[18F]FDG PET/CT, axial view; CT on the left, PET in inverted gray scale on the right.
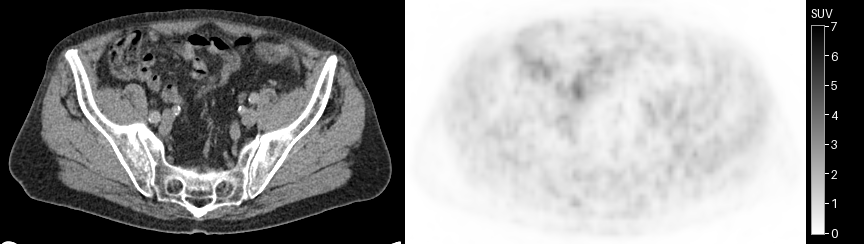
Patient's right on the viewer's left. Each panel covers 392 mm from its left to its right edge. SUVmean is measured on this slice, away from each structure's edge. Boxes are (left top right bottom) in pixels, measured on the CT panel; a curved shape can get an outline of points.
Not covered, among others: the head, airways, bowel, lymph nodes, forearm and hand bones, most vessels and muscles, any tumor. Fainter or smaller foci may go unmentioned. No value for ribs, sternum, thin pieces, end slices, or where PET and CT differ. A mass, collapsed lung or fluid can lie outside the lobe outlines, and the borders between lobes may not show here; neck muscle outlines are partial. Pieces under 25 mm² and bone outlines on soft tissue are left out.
Pelvis.
[{"structure": "left iliac artery", "location": "(249 93 256 102)"}, {"structure": "right iliac artery", "location": "(149 111 159 122)"}, {"structure": "left iliac vein", "location": "(242 110 256 126)"}, {"structure": "right iliac vein", "location": "(162 111 171 122)"}, {"structure": "left paraspinal muscles", "location": "(217 210 228 215)"}, {"structure": "right paraspinal muscles", "location": "(162 202 188 216)"}, {"structure": "left gluteus maximus", "location": "outline 337,163 344,163 348,168 347,178 338,186 261,212 249,212 252,205 277,188 310,179", "uptake": "mean SUV 0.7"}, {"structure": "right gluteus maximus", "location": "outline 62,159 139,194 150,205 151,212 131,209 107,196 71,186 58,175 58,160", "uptake": "mean SUV 0.6"}, {"structure": "left gluteus medius", "location": "outline 348,88 353,88 361,100 358,136 335,159 308,172 277,181 280,171 292,157 312,137 336,122 342,113", "uptake": "mean SUV 1.1"}, {"structure": "right gluteus medius", "location": "outline 51,87 56,88 64,112 113,154 121,165 121,176 115,178 98,172 81,159 63,155 49,146 42,119 43,103", "uptake": "mean SUV 0.9"}, {"structure": "left gluteus minimus", "location": "outline 337,70 344,74 345,89 335,118 324,129 299,142 325,112 332,76", "uptake": "mean SUV 0.7"}, {"structure": "right gluteus minimus", "location": "outline 65,67 73,83 77,104 102,139 83,126 66,107 60,81", "uptake": "mean SUV 1.2"}, {"structure": "left iliopsoas muscle", "location": "(254 62 322 130)", "uptake": "mean SUV 1.2"}, {"structure": "right iliopsoas muscle", "location": "(89 73 147 122)", "uptake": "mean SUV 0.8"}, {"structure": "left iliac bone", "location": "outline 331,56 336,57 335,69 321,115 291,145 261,192 251,198 248,192 249,168 259,149 260,137 287,127 300,115 316,89 326,60", "uptake": "mean SUV 1.1"}, {"structure": "right iliac bone", "location": "outline 69,50 76,50 99,109 120,125 138,123 136,139 150,167 147,195 137,189 111,142 83,112 74,73 66,58", "uptake": "mean SUV 0.9"}, {"structure": "sacrum", "location": "outline 140,130 150,131 161,142 164,159 169,165 197,174 233,170 239,164 243,148 254,140 258,142 248,162 247,196 239,204 223,204 201,216 195,216 179,202 162,201 152,186 151,160 137,136", "uptake": "mean SUV 0.8"}]